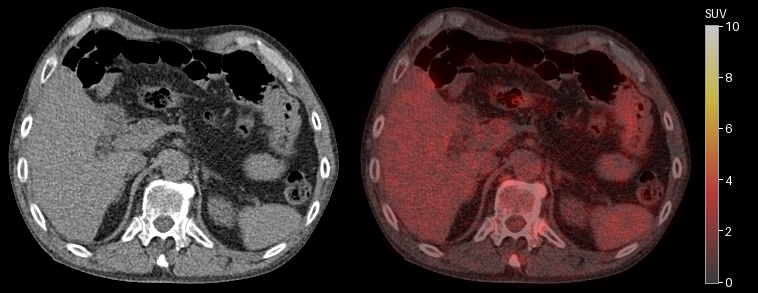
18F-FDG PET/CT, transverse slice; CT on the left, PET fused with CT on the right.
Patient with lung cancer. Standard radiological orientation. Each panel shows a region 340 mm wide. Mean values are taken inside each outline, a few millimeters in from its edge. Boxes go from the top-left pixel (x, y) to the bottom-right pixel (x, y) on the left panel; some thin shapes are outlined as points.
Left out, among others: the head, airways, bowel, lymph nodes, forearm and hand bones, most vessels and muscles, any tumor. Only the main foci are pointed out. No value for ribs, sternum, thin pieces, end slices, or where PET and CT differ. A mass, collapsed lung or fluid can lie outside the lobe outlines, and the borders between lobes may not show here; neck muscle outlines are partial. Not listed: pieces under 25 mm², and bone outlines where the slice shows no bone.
The slice passes through the abdomen.
Left adrenal gland at (201, 165) to (220, 181). The right adrenal gland is at (117, 176) to (129, 200). The left kidney is at (207, 196) to (234, 226). Liver, (27, 67) to (133, 241), SUVmean 2.0. The pancreas is at (127, 118) to (162, 137) and (146, 139) to (153, 146), SUVmean 1.9, similar to the liver. Spleen (238, 204) to (300, 249): SUVmean 2.0, similar to the liver. The aorta is at (161, 150) to (188, 180), SUVmean 1.7, similar to the liver. Inferior vena cava, (124, 153) to (146, 172), SUVmean 1.9, similar to the liver. The portal and splenic vein is at outline (161, 124) (171, 125) (176, 129) (167, 130) (160, 137) (150, 138) (145, 146) (123, 149) (115, 146) (115, 141) (123, 134) (146, 138), SUVmean 1.5, below the liver. Left deep back muscles (170, 247) to (239, 274): SUVmean 0.9. Right deep back muscles, (100, 242) to (157, 269), SUVmean 0.8. The vertebrae (parts of two levels) are at (138, 181) to (192, 249) and (158, 256) to (166, 266), SUVmean 2.0. Right ribs at (41, 59) to (56, 80) and (21, 114) to (31, 135) and (18, 158) to (26, 180) and (30, 204) to (45, 229) and (121, 219) to (140, 241) and (67, 244) to (89, 255). The left ribs are at (312, 111) to (320, 129) and (321, 158) to (328, 177) and (307, 201) to (319, 223) and (187, 220) to (213, 246) and (264, 244) to (285, 257).